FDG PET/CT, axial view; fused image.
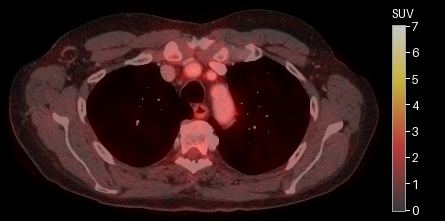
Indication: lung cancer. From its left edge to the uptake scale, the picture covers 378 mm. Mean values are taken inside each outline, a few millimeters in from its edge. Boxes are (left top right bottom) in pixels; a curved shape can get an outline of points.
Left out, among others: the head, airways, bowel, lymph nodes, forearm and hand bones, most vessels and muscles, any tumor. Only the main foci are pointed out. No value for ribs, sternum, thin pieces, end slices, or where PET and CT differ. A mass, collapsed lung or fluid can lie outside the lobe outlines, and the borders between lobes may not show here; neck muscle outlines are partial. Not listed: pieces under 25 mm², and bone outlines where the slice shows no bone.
The slice passes through the chest.
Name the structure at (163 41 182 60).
Right clavicle, SUVmean 1.9.
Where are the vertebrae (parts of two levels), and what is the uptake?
At (192 121 210 128) and (180 128 211 154) and (176 157 211 171); SUVmean 1.9.
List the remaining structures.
Right scapula: outline 54,113 67,118 67,138 71,148 85,164 95,181 112,192 96,189 94,180 86,168 69,149 65,130 53,118
Left scapula: outline 337,122 342,123 341,127 324,141 319,157 297,181 294,191 287,192 292,181 306,170 318,154 328,126
Left deep back muscles: (197 168 227 187); SUVmean 0.8
Aorta: (214 94 231 117)
Left ribs: (245 46 262 60) and (286 63 304 80) and (309 97 316 119) and (211 138 216 149) and (286 143 304 170)
Sternum: (184 38 217 49)
Right deep back muscles: (157 166 188 184); SUVmean 1.0
Left upper lobe: (209 58 308 173); SUVmean 0.5
Right ribs: (125 55 150 65) and (88 71 104 82) and (79 98 85 122) and (94 143 114 164)
Right upper lobe: (86 64 193 165); SUVmean 0.4
Left clavicle: (213 46 227 61)